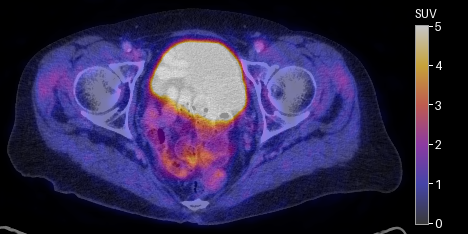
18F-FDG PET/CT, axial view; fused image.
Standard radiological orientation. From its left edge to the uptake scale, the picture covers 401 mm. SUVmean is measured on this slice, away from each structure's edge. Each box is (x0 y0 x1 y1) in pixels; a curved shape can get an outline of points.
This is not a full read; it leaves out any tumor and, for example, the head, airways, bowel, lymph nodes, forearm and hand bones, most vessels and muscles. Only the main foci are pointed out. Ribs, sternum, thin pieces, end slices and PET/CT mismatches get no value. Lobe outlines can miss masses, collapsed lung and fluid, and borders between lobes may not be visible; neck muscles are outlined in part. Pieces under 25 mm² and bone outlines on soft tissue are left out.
Pelvis.
| Structure | Location | Uptake |
|---|---|---|
| urinary bladder | (163 40 243 108) and (154 76 165 92) | peak above SUV 5, the top of the scale |
| left femoral artery | (254 41 263 51) | - |
| right external iliac or femoral artery | (123 41 131 51) | - |
| left femoral vein | (247 48 256 57) | - |
| right external iliac or femoral vein | (129 49 139 59) | - |
| left gluteus maximus | outline 352,123 357,128 357,144 350,156 304,171 243,201 229,201 229,192 241,178 266,161 304,141 336,134 | SUVmean 0.9 |
| right gluteus maximus | outline 47,129 77,135 119,152 154,178 171,205 161,207 87,170 47,144 | SUVmean 0.9 |
| left gluteus medius | (323 66 351 131) | SUVmean 1.2 |
| right gluteus medius | (33 63 63 127) | SUVmean 1.3 |
| left gluteus minimus | (312 66 334 122) | SUVmean 1.2 |
| right gluteus minimus | (58 85 82 119) | - |
| left iliopsoas | (261 41 296 62) | SUVmean 1.0 |
| right iliopsoas | (89 41 122 59) | SUVmean 0.9 |
| left hip bone around the acetabulum | outline 241,60 276,66 268,90 266,85 263,91 266,95 268,92 278,108 286,111 303,109 308,114 293,127 278,131 261,142 263,114 254,83 244,71 | SUVmean 1.1 |
| right hip bone around the acetabulum | (84 61 143 137) | SUVmean 0.9 |
| coccyx or lowest sacrum | (183 200 208 210) | - |
| left femur | (267 65 315 114) | SUVmean 0.6 |
| right femur | (74 65 120 113) | SUVmean 0.6 |
On PET there is increased uptake at (151 42 245 122), in or next to the urinary bladder (peak above SUV 5, the top of the scale).